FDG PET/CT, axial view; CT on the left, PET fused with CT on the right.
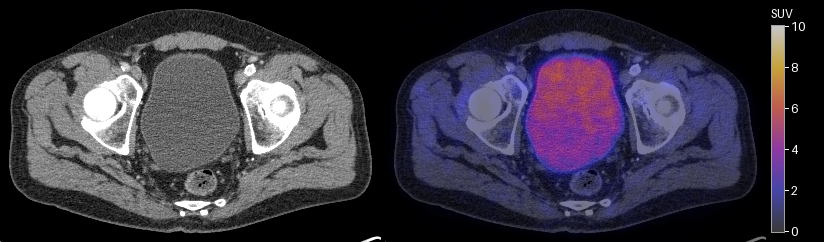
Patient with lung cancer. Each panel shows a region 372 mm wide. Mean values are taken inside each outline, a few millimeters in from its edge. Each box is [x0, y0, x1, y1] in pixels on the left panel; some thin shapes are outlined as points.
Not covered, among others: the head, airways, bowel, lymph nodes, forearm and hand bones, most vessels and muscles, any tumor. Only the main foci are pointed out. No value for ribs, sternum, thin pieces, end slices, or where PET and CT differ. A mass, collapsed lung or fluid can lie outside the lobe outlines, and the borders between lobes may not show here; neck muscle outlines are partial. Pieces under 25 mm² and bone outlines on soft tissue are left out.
The slice passes through the pelvis.
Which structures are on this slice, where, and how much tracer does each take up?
[{"structure": "urinary bladder", "location": "[142, 54, 238, 147]", "uptake": "peak SUV 6.2 in this picture"}, {"structure": "left external iliac or femoral artery", "location": "[244, 65, 254, 74]"}, {"structure": "right external iliac or femoral artery", "location": "[121, 63, 129, 70]"}, {"structure": "left external iliac or femoral vein", "location": "[235, 71, 246, 84]"}, {"structure": "right external iliac or femoral vein", "location": "[130, 66, 140, 77]"}, {"structure": "left gluteus maximus", "location": "outline 347,148 353,152 353,171 345,182 289,188 243,210 230,210 230,203 243,189 259,185 284,169 326,162", "uptake": "SUVmean 0.6"}, {"structure": "right gluteus maximus", "location": "outline 33,149 134,189 165,206 166,214 155,218 110,204 86,191 46,184 30,171 29,155", "uptake": "SUVmean 0.6"}, {"structure": "left gluteus medius", "location": "[298, 86, 348, 159]", "uptake": "SUVmean 1.0"}, {"structure": "right gluteus medius", "location": "[27, 95, 60, 151]", "uptake": "SUVmean 1.2"}, {"structure": "left gluteus minimus", "location": "outline 309,82 316,82 319,86 322,117 302,142 283,150 284,143 306,114", "uptake": "SUVmean 1.2"}, {"structure": "right gluteus minimus", "location": "[52, 108, 94, 145]", "uptake": "SUVmean 1.0"}, {"structure": "left iliopsoas", "location": "[257, 55, 305, 81]", "uptake": "SUVmean 1.0"}, {"structure": "right iliopsoas", "location": "[80, 54, 117, 77]", "uptake": "SUVmean 0.9"}, {"structure": "left ilium and acetabulum", "location": "[240, 78, 299, 153]", "uptake": "SUVmean 0.9"}, {"structure": "right ilium and acetabulum", "location": "[84, 74, 142, 154]", "uptake": "SUVmean 0.9"}, {"structure": "sacrum", "location": "[177, 200, 208, 214] and [215, 199, 225, 205]"}, {"structure": "left femur", "location": "[276, 102, 285, 111]"}, {"structure": "right femur", "location": "[81, 85, 117, 119]", "uptake": "SUVmean 0.4"}]
On PET there is increased uptake at [146, 59, 232, 160] and [152, 144, 158, 152], in or next to the urinary bladder (brightest of these: peak SUV 6.2 in this picture).